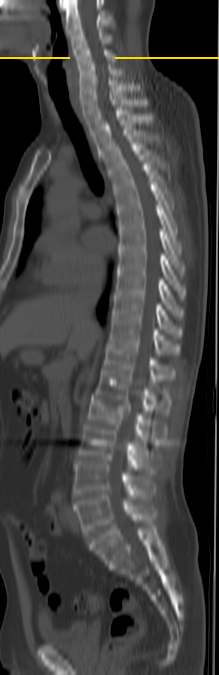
Sagittal CT along the spine; the yellow line, broken over the vertebra, marks the level of the next picture.
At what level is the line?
The line crosses the C4 vertebral body.
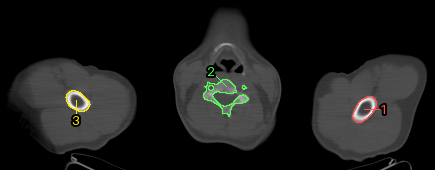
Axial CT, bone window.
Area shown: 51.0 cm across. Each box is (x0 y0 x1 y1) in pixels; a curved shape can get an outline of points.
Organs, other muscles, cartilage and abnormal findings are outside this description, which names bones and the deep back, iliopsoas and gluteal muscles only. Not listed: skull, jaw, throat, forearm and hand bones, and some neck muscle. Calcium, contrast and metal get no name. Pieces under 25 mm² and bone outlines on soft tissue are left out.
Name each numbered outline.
1: left humerus
2: C4 vertebra
3: right humerus